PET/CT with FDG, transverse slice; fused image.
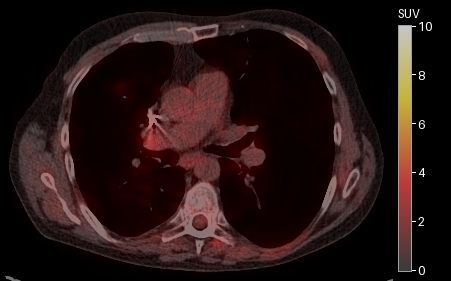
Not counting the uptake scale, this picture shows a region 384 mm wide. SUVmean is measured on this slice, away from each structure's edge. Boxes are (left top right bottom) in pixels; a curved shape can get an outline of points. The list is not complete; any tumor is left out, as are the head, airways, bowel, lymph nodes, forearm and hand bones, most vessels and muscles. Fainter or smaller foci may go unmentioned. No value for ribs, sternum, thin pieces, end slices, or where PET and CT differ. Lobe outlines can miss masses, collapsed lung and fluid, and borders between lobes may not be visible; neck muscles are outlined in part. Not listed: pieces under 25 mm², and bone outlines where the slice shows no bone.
Chest.
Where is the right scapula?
Outline 43,173 47,173 53,178 57,193 79,220 78,223 67,215 57,194 42,181 41,175.
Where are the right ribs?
At (126 34 138 41) and (67 69 87 96) and (62 124 67 148) and (65 155 73 182) and outline 82,204 89,209 104,231 111,238 120,242 105,239 85,217 81,207 and (171 210 182 224).
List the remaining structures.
Left scapula: (343 169 358 196)
Right paraspinal muscles: (151 237 193 254); mean SUV 1.1
Aorta: (162 87 192 117) and (194 157 220 180); mean SUV 1.5
Upper lobe of the right lung: (69 43 170 234) and (137 170 143 181); mean SUV 0.4
Pulmonary artery: (162 71 227 146) and (244 147 264 165); mean SUV 1.5
Lower lobe of the left lung: (219 146 332 247); mean SUV 0.4
Left ribs: (287 34 307 50) and (324 74 335 94) and (333 123 340 145) and (318 177 335 219) and (218 213 227 226)
Upper lobe of the left lung: (194 30 332 154); mean SUV 0.3
Left paraspinal muscles: (204 240 246 259); mean SUV 1.4
Vertebrae (parts of two levels): outline 201,183 209,184 217,195 215,223 233,238 232,245 218,237 189,233 162,240 165,231 184,222 188,191 and (196 240 203 251); mean SUV 1.3
Lower lobe of the right lung: (147 167 184 228); mean SUV 0.7
Sternum: (189 24 218 40)